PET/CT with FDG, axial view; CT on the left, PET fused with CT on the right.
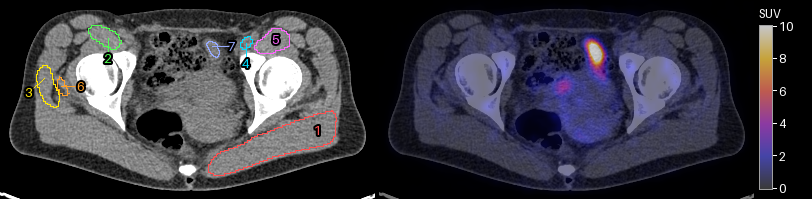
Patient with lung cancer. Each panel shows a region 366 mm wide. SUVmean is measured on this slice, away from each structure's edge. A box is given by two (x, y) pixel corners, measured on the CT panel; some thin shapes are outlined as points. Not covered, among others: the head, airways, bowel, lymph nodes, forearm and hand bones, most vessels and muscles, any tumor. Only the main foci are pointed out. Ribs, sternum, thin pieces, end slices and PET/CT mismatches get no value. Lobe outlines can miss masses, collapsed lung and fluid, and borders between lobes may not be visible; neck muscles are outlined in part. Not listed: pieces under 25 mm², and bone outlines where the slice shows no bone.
Pelvis.
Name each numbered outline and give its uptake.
1: left gluteus maximus, SUVmean about 0.4
2: right iliopsoas, SUVmean about 0.6
3: right gluteus medius, SUVmean about 0.6
4: left external iliac or femoral vein
5: left iliopsoas, SUVmean about 0.5
6: right gluteus minimus
7: urinary bladder
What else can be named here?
Left external iliac or femoral artery: (251, 31)-(258, 39)
Right external iliac or femoral artery: (117, 28)-(126, 36)
Right external iliac or femoral vein: (124, 33)-(133, 44)
Right gluteus maximus: outline (42, 108) (95, 120) (133, 144) (158, 154) (166, 162) (169, 173) (164, 178) (156, 178) (92, 150) (48, 141) (37, 126); SUVmean about 0.4
Left hip bone around the acetabulum: outline (244, 53) (263, 56) (262, 65) (254, 73) (254, 83) (268, 95) (285, 101) (282, 109) (264, 118) (251, 132) (249, 127) (255, 117) (255, 101) (240, 65) (240, 56); SUVmean about 1.1
Right hip bone around the acetabulum: outline (119, 52) (133, 53) (136, 58) (119, 98) (122, 128) (110, 115) (92, 106) (88, 98) (108, 92) (114, 85) (115, 76) (122, 74) (112, 58); SUVmean about 1.1
Coccyx or lowest sacrum: (180, 164)-(194, 174)
Left femur: (260, 56)-(302, 100); SUVmean about 0.7
Right femur: (76, 53)-(117, 97); SUVmean about 0.6
On PET there is increased uptake at (206, 39)-(226, 71), in or next to the urinary bladder (peak over SUV 10, where the scale ends).
There is increased uptake at (182, 84)-(187, 89) (peak SUV 4.4 in this picture).